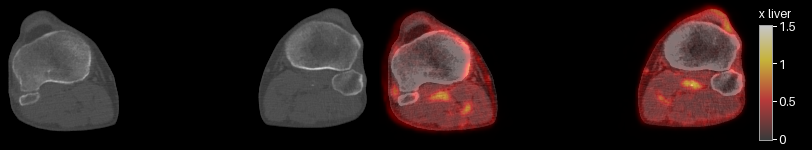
FDG PET/CT, axial view (bone window); CT on the left, PET fused with CT on the right.
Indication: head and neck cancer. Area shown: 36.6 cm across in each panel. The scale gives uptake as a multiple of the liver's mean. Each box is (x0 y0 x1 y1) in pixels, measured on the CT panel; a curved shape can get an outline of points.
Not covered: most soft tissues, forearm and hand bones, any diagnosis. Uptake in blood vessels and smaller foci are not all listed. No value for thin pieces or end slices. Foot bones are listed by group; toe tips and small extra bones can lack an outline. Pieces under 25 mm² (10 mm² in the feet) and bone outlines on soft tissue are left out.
At or near the knees.
[{"structure": "left fibula", "location": "(332 70 362 95)", "uptake": "mean uptake 0.1 times the liver's"}, {"structure": "right fibula", "location": "(18 91 40 105)"}, {"structure": "left tibia", "location": "(285 21 359 72)", "uptake": "mean uptake 0.1 times the liver's"}, {"structure": "right tibia", "location": "(12 31 91 92)", "uptake": "mean uptake 0.1 times the liver's"}]